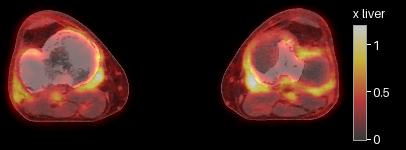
18F-FDG PET/CT, transverse slice; fused image.
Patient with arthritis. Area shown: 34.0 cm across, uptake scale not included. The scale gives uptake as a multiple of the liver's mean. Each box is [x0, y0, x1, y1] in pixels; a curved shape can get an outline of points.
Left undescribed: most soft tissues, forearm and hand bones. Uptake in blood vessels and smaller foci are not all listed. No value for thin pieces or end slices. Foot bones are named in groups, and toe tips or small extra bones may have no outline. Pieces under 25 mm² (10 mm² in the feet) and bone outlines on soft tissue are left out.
At or near the knees.
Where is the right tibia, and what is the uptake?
At [19, 29, 98, 92]; mean uptake 0.1 times the liver's.
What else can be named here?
Left tibia: [251, 35, 327, 85]; mean uptake 0.2 times the liver's
Focal uptake in the left knee region, next to the left tibia, at [244, 59, 265, 91]: peak above 1.2 times the liver's mean, the top of the scale. There is a focus of increased uptake in the right knee region, next to the right tibia (peak above 1.2 times the liver's mean, the top of the scale), at [83, 69, 102, 87]. A focus of increased uptake lies in the left knee region, next to the left tibia, at [300, 51, 315, 55]; peak uptake 0.9 times the liver's mean. A blood vessel, other physiologic uptake, inflammation or a lesion can look like this.